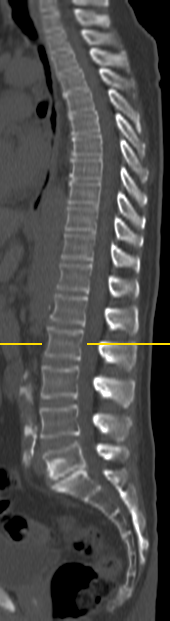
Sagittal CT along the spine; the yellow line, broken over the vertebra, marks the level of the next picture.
The line crosses the L2 vertebral body.
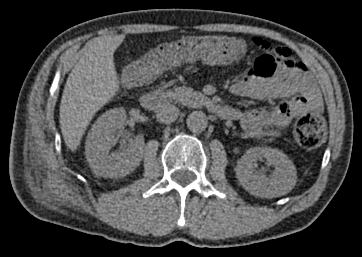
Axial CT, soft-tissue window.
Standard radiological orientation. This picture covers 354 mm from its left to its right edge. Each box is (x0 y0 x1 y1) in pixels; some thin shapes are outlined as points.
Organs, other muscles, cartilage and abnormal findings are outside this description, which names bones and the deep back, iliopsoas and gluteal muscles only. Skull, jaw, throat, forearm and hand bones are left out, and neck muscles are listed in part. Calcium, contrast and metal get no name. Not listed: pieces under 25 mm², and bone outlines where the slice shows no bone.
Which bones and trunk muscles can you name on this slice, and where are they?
On this slice:
- L2 vertebra: outline 178,135 199,140 205,157 204,177 214,189 225,195 220,197 212,193 205,196 191,188 184,198 182,225 178,225 181,197 176,188 143,196 165,176 161,155 166,144
- Left 11th rib: (323 149 328 165)
- Left 12th rib: (279 197 288 203)
- Right 11th rib: (55 134 59 149)
- Left deep back muscles: (188 198 267 236)
- Right deep back muscles: (100 195 177 233)
- Left psoas: (211 141 225 179)
- Right psoas: (143 143 157 177)